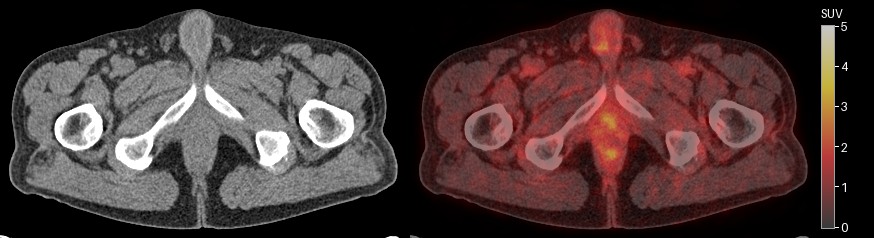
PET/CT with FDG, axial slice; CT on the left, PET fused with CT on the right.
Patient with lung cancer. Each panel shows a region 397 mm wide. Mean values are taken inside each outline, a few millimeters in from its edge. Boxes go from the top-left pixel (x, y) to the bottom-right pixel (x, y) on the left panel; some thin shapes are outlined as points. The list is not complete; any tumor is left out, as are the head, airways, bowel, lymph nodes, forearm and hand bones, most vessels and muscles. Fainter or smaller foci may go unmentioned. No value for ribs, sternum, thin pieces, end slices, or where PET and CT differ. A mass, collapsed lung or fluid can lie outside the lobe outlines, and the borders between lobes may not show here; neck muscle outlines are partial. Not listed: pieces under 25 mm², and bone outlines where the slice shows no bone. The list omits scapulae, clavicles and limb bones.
The slice passes through the pelvis.
Left gluteus maximus (224, 147) to (377, 206): mean SUV 0.6. Right gluteus maximus, (36, 155) to (175, 208), mean SUV 0.7. Left iliopsoas muscle (290, 73) to (315, 100): mean SUV 0.8. The right iliopsoas muscle is at (84, 78) to (106, 106), mean SUV 1.0. The left pelvic bone is at (255, 130) to (289, 168) and outline (207, 83) (240, 113) (243, 118) (241, 122) (228, 120) (208, 102) (204, 91), mean SUV 0.7. The right pelvic bone is at outline (193, 84) (194, 100) (175, 122) (164, 126) (155, 135) (147, 153) (151, 158) (147, 166) (130, 168) (116, 157) (119, 139) (135, 138) (151, 130), mean SUV 0.8.